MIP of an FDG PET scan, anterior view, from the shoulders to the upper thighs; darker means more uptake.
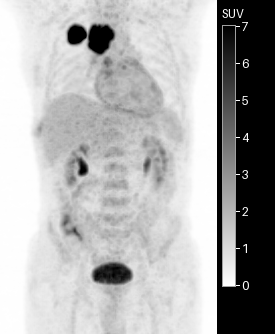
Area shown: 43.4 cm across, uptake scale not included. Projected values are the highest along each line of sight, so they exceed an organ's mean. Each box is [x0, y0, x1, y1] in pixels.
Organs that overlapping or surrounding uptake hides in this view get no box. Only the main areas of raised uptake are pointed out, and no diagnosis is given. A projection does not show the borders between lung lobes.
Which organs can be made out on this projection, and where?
Organs that stand out:
- Liver: [40, 92, 147, 169]; around SUV 2.0 as projected
- Spleen: [144, 105, 185, 148]; around SUV 1.6 as projected
- Left kidney: [135, 135, 171, 193]; SUV up to 5.1 here
- Right kidney: [62, 137, 96, 190]; peak above the display maximum of SUV 7
- Bladder: [90, 257, 133, 291]; peak above the display maximum of SUV 7
Focal uptake in the right lung field, in or next to the upper lobe of the right lung, at [66, 23, 87, 45]: peak above the display maximum of SUV 7. Increased uptake in the chest, right of the midline covers [87, 21, 116, 63] (peak above the display maximum of SUV 7). A focus of increased uptake lies in the chest, near the midline, at [100, 56, 114, 74]; SUV up to 4.5 here. A focus of increased uptake lies in the chest, left of the midline, at [121, 64, 126, 70]; SUV up to 3.6 here.
Further increased uptake at [70, 227, 79, 237] (SUV up to 5.5 here) lies outside the named organs, though on this projection it may overlap them.